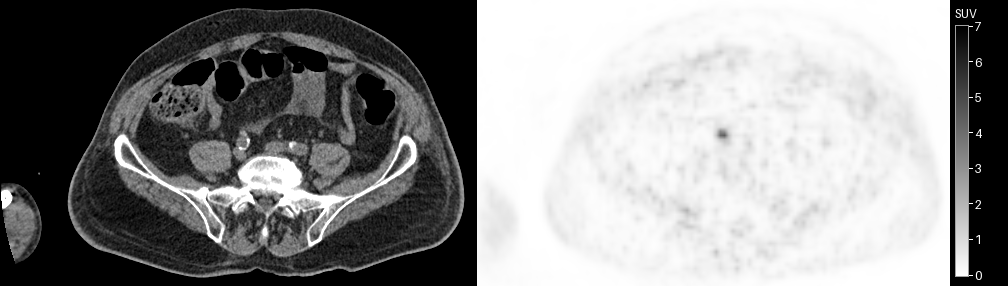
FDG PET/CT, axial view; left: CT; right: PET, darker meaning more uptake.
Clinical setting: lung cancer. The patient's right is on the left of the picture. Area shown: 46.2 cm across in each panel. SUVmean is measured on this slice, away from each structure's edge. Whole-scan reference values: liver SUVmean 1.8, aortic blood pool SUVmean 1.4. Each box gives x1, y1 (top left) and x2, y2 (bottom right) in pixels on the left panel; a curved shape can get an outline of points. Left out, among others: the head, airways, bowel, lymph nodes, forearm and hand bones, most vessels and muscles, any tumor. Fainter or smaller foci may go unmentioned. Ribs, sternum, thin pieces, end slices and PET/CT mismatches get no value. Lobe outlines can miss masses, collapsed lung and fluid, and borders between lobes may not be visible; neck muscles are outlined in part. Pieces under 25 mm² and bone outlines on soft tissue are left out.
The slice passes through the pelvis.
| Structure | Location | Uptake |
|---|---|---|
| left iliac artery | x1=288 y1=142 x2=308 y2=155 | - |
| right iliac artery | x1=237 y1=131 x2=248 y2=149 | - |
| left iliac vein | x1=266 y1=142 x2=287 y2=153 | - |
| right iliac vein | x1=234 y1=146 x2=245 y2=159 | - |
| left deep back muscles | x1=271 y1=222 x2=303 y2=255 | SUVmean 0.4 |
| right deep back muscles | x1=226 y1=214 x2=259 y2=253 | SUVmean 0.4 |
| left gluteus medius | outline 409,170 413,170 413,181 404,195 336,232 328,232 331,223 352,203 384,188 | SUVmean 0.5 |
| right gluteus medius | outline 118,168 131,171 146,182 185,200 199,214 202,227 194,229 129,189 118,176 | SUVmean 0.6 |
| left psoas | x1=309 y1=143 x2=347 y2=179 | SUVmean 0.4 |
| left iliacus | outline 394,142 396,147 390,164 379,178 351,192 335,193 332,190 338,183 374,168 | SUVmean 0.3 |
| right psoas | x1=192 y1=142 x2=230 y2=173 | SUVmean 0.4 |
| right iliacus | x1=161 y1=174 x2=199 y2=187 | - |
| left ilium | outline 404,135 415,142 415,160 409,168 342,207 324,228 320,241 308,246 307,230 324,211 330,196 346,198 377,182 390,166 | SUVmean 0.5 |
| right ilium | outline 120,133 125,133 140,160 159,178 193,192 205,189 206,203 223,224 218,243 207,235 201,215 185,197 116,160 113,144 | SUVmean 0.6 |
| sacrum | x1=206 y1=179 x2=329 y2=217 | SUVmean 0.5 |
| vertebra | x1=238 y1=156 x2=301 y2=184 and x1=239 y1=207 x2=246 y2=211 and x1=284 y1=210 x2=292 y2=217 | SUVmean 0.5 |